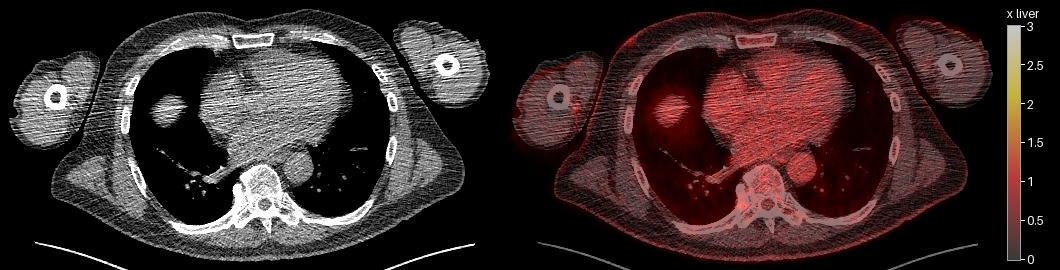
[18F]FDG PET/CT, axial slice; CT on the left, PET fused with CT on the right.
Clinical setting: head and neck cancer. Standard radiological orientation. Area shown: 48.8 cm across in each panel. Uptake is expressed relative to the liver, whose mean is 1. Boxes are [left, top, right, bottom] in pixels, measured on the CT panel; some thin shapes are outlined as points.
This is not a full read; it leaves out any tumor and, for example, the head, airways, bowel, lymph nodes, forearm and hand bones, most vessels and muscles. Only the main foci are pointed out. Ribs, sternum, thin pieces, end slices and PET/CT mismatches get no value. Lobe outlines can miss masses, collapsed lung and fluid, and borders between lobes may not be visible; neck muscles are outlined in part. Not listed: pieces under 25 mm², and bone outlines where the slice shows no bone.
Chest.
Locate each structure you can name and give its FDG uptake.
[{"structure": "left lower lobe", "location": "[292, 117, 386, 216]", "uptake": "mean uptake 0.3 times the liver's"}, {"structure": "right lower lobe", "location": "[129, 116, 236, 224]", "uptake": "mean uptake 0.3 times the liver's"}, {"structure": "right middle lobe", "location": "[131, 50, 213, 126]", "uptake": "mean uptake 0.2 times the liver's"}, {"structure": "left upper lobe", "location": "outline 312,44 339,48 362,62 376,79 386,118 369,116 357,119 332,132 338,120 349,112 352,97 337,64", "uptake": "mean uptake 0.2 times the liver's"}, {"structure": "myocardium", "location": "outline 307,60 329,61 340,73 343,86 334,123 315,139 304,139 299,134 317,127 332,105 333,80 326,69 318,66 307,69 286,91 278,96 267,96 267,90 288,70", "uptake": "mean uptake 0.6 times the liver's"}, {"structure": "left atrium", "location": "[230, 115, 298, 159]", "uptake": "mean uptake 0.9 times the liver's"}, {"structure": "right atrium", "location": "[199, 75, 242, 134]", "uptake": "mean uptake 0.9 times the liver's"}, {"structure": "left ventricle", "location": "[262, 67, 332, 133]", "uptake": "mean uptake 0.8 times the liver's"}, {"structure": "right ventricle", "location": "[234, 50, 306, 91]", "uptake": "mean uptake 0.8 times the liver's"}, {"structure": "aorta", "location": "[283, 154, 311, 184] and [242, 97, 256, 110]", "uptake": "mean uptake 0.9 times the liver's"}, {"structure": "left deep back muscles", "location": "[273, 221, 315, 240]", "uptake": "mean uptake 0.3 times the liver's"}, {"structure": "right deep back muscles", "location": "[219, 221, 263, 243]", "uptake": "mean uptake 0.3 times the liver's"}, {"structure": "left humerus", "location": "[434, 54, 459, 76]", "uptake": "mean uptake 0.2 times the liver's"}, {"structure": "right humerus", "location": "[44, 84, 66, 109]", "uptake": "mean uptake 0.2 times the liver's"}, {"structure": "sternum", "location": "[231, 33, 274, 48]"}, {"structure": "vertebrae (parts of two levels)", "location": "[234, 164, 298, 227] and [262, 220, 270, 230]", "uptake": "mean uptake 0.7 times the liver's"}, {"structure": "right ribs", "location": "[163, 40, 181, 53] and [126, 77, 139, 95] and [121, 109, 129, 134] and [131, 163, 146, 196] and outline 235,193 242,194 246,204 226,228 185,233 173,226 174,222 201,226 218,220 232,209"}, {"structure": "left ribs", "location": "[372, 65, 385, 81] and [387, 93, 396, 111] and [385, 138, 395, 164] and outline 284,194 306,215 327,219 352,214 368,201 372,202 357,220 325,224 304,221 284,203"}]